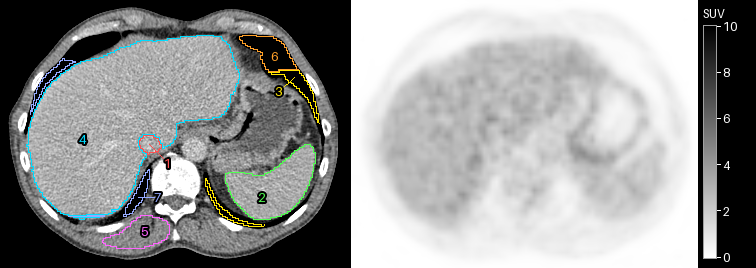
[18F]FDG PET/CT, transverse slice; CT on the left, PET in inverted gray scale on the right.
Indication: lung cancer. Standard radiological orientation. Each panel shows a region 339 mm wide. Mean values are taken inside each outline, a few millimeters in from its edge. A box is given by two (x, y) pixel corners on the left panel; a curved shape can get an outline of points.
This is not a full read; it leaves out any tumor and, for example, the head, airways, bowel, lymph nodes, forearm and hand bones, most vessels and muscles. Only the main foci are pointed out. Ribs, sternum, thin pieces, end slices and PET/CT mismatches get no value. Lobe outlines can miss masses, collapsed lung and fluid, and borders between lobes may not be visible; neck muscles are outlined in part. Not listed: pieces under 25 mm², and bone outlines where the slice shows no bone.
Level of the lung bases and upper abdomen.
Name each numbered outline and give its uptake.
1: IVC, mean SUV 1.9, below the liver
2: spleen, mean SUV 2.2, below the liver
3: lower lobe of the left lung
4: liver, mean SUV 2.7
5: right paraspinal muscles, mean SUV 0.7
6: upper lobe of the left lung, mean SUV 0.2, well below the liver
7: lower lobe of the right lung
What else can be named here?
Middle lobe of the right lung: (63, 32)-(118, 60)
Aorta: (182, 138)-(206, 160); mean SUV 2.0, below the liver
Left paraspinal muscles: (180, 215)-(250, 248); mean SUV 0.7
Vertebra: (151, 161)-(199, 196) and (156, 203)-(195, 222)
Right ribs: (33, 72)-(42, 89) and (19, 112)-(25, 129) and (20, 152)-(29, 169) and (40, 200)-(56, 219) and (97, 224)-(121, 231)
Left ribs: (305, 73)-(318, 92) and (322, 120)-(329, 134) and (320, 158)-(327, 176) and (287, 204)-(306, 222) and (220, 218)-(241, 229)
A focus of increased uptake lies in the lower chest or upper abdomen, left of the midline, at (226, 148)-(245, 161); SUV up to 4.4 here.